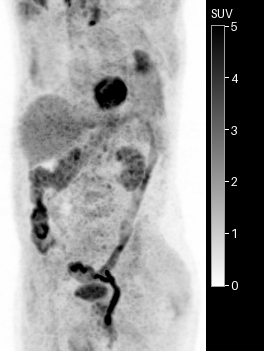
MIP of an FDG PET scan, left anterior oblique view, rotated 35°, shoulders to thighs, in inverted gray scale.
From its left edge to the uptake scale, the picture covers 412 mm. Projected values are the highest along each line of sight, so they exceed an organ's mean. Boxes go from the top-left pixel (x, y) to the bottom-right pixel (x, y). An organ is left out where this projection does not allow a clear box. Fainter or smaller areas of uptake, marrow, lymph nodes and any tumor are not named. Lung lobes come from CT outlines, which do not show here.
The heart is at (60, 73) to (129, 122), peak over SUV 5, where the scale ends. The left kidney is at (110, 142) to (150, 194), peak SUV 4.4 in this picture. Right kidney, (45, 142) to (87, 195), peak SUV 4.8 in this picture. Urinary bladder (70, 281) to (110, 306): peak SUV 4.8 in this picture.
There is a focus of increased uptake in the chest, near the midline (peak over SUV 5, where the scale ends), at (86, 2) to (101, 26). There is a focus of increased uptake in the chest, left of the midline (peak SUV 4.7 in this picture), at (132, 50) to (153, 75). There is a focus of increased uptake in the lower neck, near the midline (peak SUV 4.5 in this picture), at (62, 0) to (72, 7). There is a focus of increased uptake at the level of the lower neck, 12 cm right of the midline (peak SUV 4.0 in this picture), at (33, 0) to (48, 8). Focal uptake in the lower neck, near the midline, at (77, 0) to (86, 9): peak SUV 3.6 in this picture. Focal uptake in the right arm or shoulder, at (19, 2) to (31, 15): peak SUV 3.3 in this picture.
Further areas of uptake project over the abdomen or pelvis at (91, 269) to (120, 326), (30, 197) to (47, 219), (33, 221) to (49, 240), (68, 262) to (92, 273) and (116, 244) to (124, 252); brightest of these: peak over SUV 5, where the scale ends.